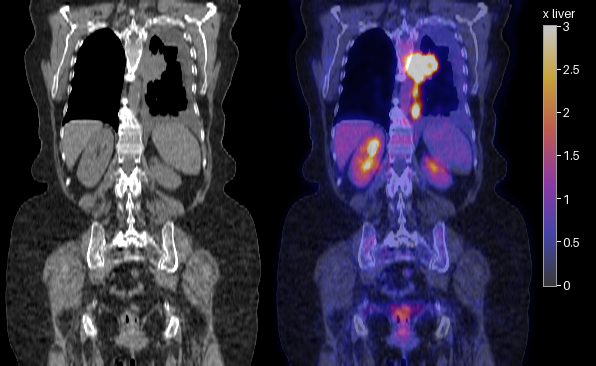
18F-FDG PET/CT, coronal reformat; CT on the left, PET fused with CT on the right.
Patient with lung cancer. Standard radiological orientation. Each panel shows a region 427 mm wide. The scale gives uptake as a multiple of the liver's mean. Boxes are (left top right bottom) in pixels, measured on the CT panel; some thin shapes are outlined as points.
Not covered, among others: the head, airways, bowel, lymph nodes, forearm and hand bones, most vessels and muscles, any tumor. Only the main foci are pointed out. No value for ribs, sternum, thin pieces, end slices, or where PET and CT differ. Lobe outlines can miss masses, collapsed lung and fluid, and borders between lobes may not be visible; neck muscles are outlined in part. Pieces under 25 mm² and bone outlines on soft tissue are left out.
The plane lies in the back part of the trunk.
The left kidney is at (150 160 181 187), mean uptake 1.3 times the liver's. Right kidney (76 128 113 187): mean uptake 1.8 times the liver's. Liver (63 119 102 168): mean uptake on this slice 1.1 times the whole liver's mean. Left lower lobe, (148 34 187 115), mean uptake 0.4 times the liver's. Right lower lobe, (63 31 124 130), mean uptake 0.2 times the liver's. Right upper lobe at (95 31 99 33) and (102 28 105 30). Spleen (152 122 201 174): mean uptake 0.8 times the liver's. The aorta is at (128 78 141 108). Left deep back muscles (135 191 168 224) and (136 6 152 27): mean uptake 0.3 times the liver's. The right deep back muscles are at (95 197 123 234) and (114 13 130 30), mean uptake 0.3 times the liver's. The left gluteus maximus is at (183 247 216 309) and (193 344 198 352), mean uptake 0.3 times the liver's. The right gluteus maximus is at (44 241 83 312), mean uptake 0.3 times the liver's. Left gluteus medius, (175 228 193 259), mean uptake 0.3 times the liver's. The right gluteus medius is at (80 228 88 252). Right psoas at (109 160 114 171). Left ilium (161 222 177 271): mean uptake 0.7 times the liver's. Left ischium, (164 316 178 337), mean uptake 0.3 times the liver's. Left hip bone: (165 303 169 312). Right ilium, (87 222 104 268), mean uptake 0.7 times the liver's. Right ischium at (82 313 96 337). The right hip bone is at (92 303 94 306). The sacrum is at (101 238 163 268), mean uptake 0.6 times the liver's. Left scapula: outline 209,3 215,6 215,12 200,25 206,47 206,87 204,93 202,93 205,80 204,44 196,22 185,21 185,19 199,19 201,22 207,15. The right scapula is at outline 63,6 67,6 66,18 73,25 88,25 89,22 91,24 89,27 76,27 70,34 63,62 58,69 57,87 54,96 52,96 54,75 62,62 67,34 71,30 70,22 66,21 60,12. Vertebrae (parts of 14 levels), (131 9 133 15) and (131 19 135 24) and outline 147,19 150,19 149,27 145,27 144,30 141,31 141,33 140,30 131,30 130,33 125,33 125,28 135,28 136,25 137,28 144,28 and (123 31 141 52) and (125 53 140 65) and (128 66 135 77) and (127 113 130 115) and (120 116 139 127) and (117 131 142 149) and (117 150 141 162) and (111 166 146 196) and (138 181 141 193) and (115 185 119 196) and (126 194 132 209) and (128 210 134 221) and outline 130,222 134,230 138,231 138,234 142,235 142,237 136,237 135,234 127,234 126,237 119,237 120,231 121,234 124,235 125,231 128,230, mean uptake 1.1 times the liver's. The right ribs are at (89 22 105 30) and (117 31 121 37) and (76 41 82 49) and (71 56 75 65) and (70 72 73 80) and (67 88 71 93) and (64 103 66 115) and (60 128 62 137) and (62 153 64 159) and (65 178 69 187). Left ribs at (152 16 183 27) and (142 34 146 43) and (184 34 190 43) and (191 50 196 58) and (192 66 196 74) and (192 84 195 93) and (194 103 199 115) and (201 128 204 140) and (203 160 205 165).
Increased uptake in or close to the left kidney lies at (159 163 165 171); peak uptake 2.4 times the liver's mean. On PET there is increased uptake at (90 138 108 171), in or next to the right kidney (peak above 3 times the liver's mean, the top of the scale).
An area of increased uptake lies in the chest, left of the midline, next to the left lower lobe and the aorta, covering (133 50 167 118); peak above 3 times the liver's mean, the top of the scale.